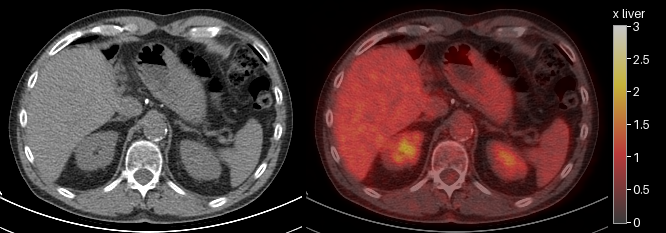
PET/CT with FDG, axial view; CT on the left, PET fused with CT on the right.
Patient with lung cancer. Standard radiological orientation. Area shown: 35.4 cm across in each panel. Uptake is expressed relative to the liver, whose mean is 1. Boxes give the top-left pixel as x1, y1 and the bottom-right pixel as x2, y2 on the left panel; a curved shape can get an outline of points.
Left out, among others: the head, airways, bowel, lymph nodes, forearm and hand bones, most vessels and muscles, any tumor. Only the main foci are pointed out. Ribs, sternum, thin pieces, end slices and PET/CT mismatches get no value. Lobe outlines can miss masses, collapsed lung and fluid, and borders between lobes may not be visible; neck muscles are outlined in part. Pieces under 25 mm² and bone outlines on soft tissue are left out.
Abdomen.
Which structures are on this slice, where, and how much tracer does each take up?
Left adrenal gland at x1=179 y1=122 x2=194 y2=131. The right adrenal gland is at x1=111 y1=115 x2=128 y2=121. The left kidney is at x1=179 y1=140 x2=221 y2=180, mean uptake 1.0 times the liver's. Right kidney x1=76 y1=131 x2=117 y2=169: mean uptake 1.3 times the liver's. Liver x1=27 y1=46 x2=137 y2=180: here 1.0 times the whole liver's mean. Right middle lobe at x1=78 y1=37 x2=93 y2=41. The spleen is at x1=219 y1=119 x2=262 y2=186, mean uptake 0.7 times the liver's. Stomach, x1=136 y1=42 x2=205 y2=123, mean uptake 0.7 times the liver's. Aorta x1=143 y1=119 x2=167 y2=139: mean uptake 0.7 times the liver's. Inferior vena cava, x1=117 y1=100 x2=141 y2=116, mean uptake 0.7 times the liver's. Portal and splenic vein at x1=218 y1=136 x2=224 y2=143 and x1=210 y1=132 x2=215 y2=135. The left deep back muscles are at x1=147 y1=190 x2=200 y2=214, mean uptake 0.3 times the liver's. The right deep back muscles are at x1=83 y1=189 x2=138 y2=212, mean uptake 0.4 times the liver's. Vertebra x1=125 y1=141 x2=161 y2=196: mean uptake 0.6 times the liver's. Right ribs at x1=49 y1=36 x2=70 y2=54 and x1=28 y1=72 x2=36 y2=88 and x1=20 y1=110 x2=25 y2=126 and x1=25 y1=146 x2=32 y2=162 and x1=104 y1=176 x2=122 y2=191 and x1=58 y1=188 x2=73 y2=197. Left ribs: x1=255 y1=44 x2=268 y2=61 and x1=275 y1=87 x2=281 y2=103 and x1=275 y1=124 x2=281 y2=139 and x1=255 y1=164 x2=265 y2=177 and x1=169 y1=182 x2=184 y2=194 and x1=209 y1=198 x2=225 y2=206.